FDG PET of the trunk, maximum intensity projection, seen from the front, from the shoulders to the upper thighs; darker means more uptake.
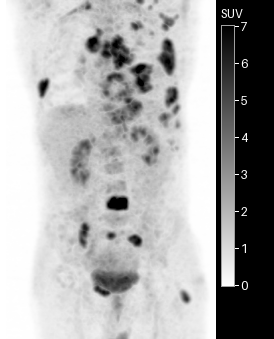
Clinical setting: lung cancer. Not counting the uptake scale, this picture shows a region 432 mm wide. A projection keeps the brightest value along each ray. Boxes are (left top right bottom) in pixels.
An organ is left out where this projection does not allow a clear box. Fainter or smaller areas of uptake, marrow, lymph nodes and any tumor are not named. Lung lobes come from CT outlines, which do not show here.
The heart is at (78 56 148 110), peak above SUV 7, the top of the scale. The left kidney is at (120 113 169 171), peak SUV 5.3 in this picture. The right kidney is at (64 135 103 204), peak SUV 5.0 in this picture.
Focal uptake over the spine, at (105 196 128 210): peak above SUV 7, the top of the scale. An area of increased uptake lies in the chest, covering (84 27 133 69); peak above SUV 7, the top of the scale. An area of increased uptake lies in the chest, left of the midline, covering (130 62 153 93); peak above SUV 7, the top of the scale. An area of increased uptake lies in the chest, left of the midline, covering (155 37 175 75); peak above SUV 7, the top of the scale. A focus of increased uptake lies in the chest, right of the midline, at (36 77 48 98); peak above SUV 7, the top of the scale. A focus of increased uptake lies over the sacrum, at (127 235 141 246); peak above SUV 7, the top of the scale.
Further areas of uptake project over the abdomen or pelvis at (93 271 137 293); peak SUV 6.0 in this picture.